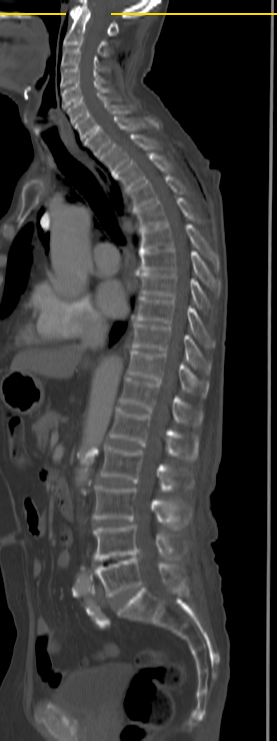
The yellow line on this side view shows where the following axial slice lies.
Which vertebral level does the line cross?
The line crosses the front arch of C1, the atlas.
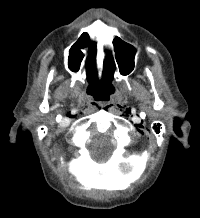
Axial CT, soft-tissue window.
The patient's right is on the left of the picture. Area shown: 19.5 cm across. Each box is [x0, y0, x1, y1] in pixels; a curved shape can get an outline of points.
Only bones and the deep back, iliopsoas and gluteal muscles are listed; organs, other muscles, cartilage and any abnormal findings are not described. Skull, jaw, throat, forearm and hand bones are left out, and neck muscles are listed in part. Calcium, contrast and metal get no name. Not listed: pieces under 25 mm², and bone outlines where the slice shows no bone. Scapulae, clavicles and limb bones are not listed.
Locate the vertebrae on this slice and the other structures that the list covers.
On this slice:
- C1 vertebra: [71, 110, 133, 132]
- Part of C2: [97, 119, 108, 131]